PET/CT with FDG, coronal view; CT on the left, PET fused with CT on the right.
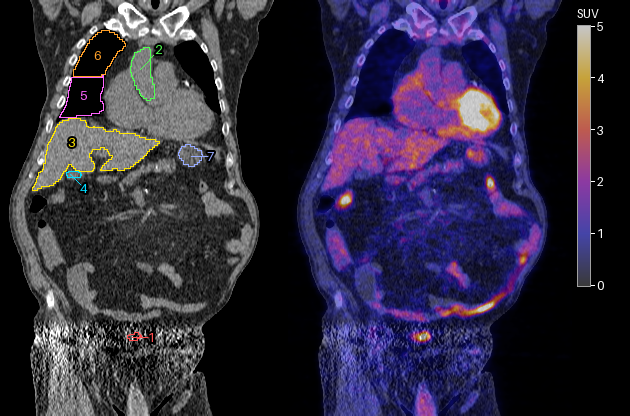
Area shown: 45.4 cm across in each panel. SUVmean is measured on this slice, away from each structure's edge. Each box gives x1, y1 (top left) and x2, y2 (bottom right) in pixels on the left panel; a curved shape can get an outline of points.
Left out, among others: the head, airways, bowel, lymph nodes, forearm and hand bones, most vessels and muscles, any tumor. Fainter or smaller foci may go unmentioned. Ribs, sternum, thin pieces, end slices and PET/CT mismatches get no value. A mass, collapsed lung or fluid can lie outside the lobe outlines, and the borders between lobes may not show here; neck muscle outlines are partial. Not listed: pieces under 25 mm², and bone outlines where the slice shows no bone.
The plane lies in the middle of the trunk.
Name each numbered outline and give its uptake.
1: urinary bladder
2: aorta, SUVmean 1.6, below the liver
3: liver, SUVmean 2.2
4: gallbladder, SUVmean 0.9, below the liver
5: right middle lobe, SUVmean 0.4, well below the liver
6: right upper lobe, SUVmean 0.5, well below the liver
7: stomach, SUVmean 2.2, similar to the liver
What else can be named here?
Left upper lobe: x1=174 y1=41 x2=219 y2=113; SUVmean 0.6, well below the liver
Pancreas: outline 158,159 174,159 174,170 147,171 146,173 140,173 131,185 120,185 122,178 129,172 135,171 141,165 154,163; SUVmean 1.5, below the liver
Myocardium: x1=166 y1=88 x2=212 y2=136; above SUV 5, the top of the scale
Right atrium: x1=104 y1=75 x2=144 y2=128; SUVmean 2.0, similar to the liver
Left ventricle: x1=181 y1=97 x2=207 y2=128; above SUV 5, the top of the scale
Right ventricle: x1=139 y1=79 x2=196 y2=138; SUVmean 2.2, similar to the liver
Portal and splenic vein: x1=97 y1=148 x2=108 y2=156
Pulmonary artery: x1=153 y1=62 x2=173 y2=80; SUVmean 1.6, below the liver
Right ilium: x1=46 y1=292 x2=53 y2=306
Left clavicle: x1=160 y1=6 x2=188 y2=36; SUVmean 1.4
Right clavicle: x1=118 y1=2 x2=144 y2=29; SUVmean 1.4
Sternum: x1=137 y1=24 x2=147 y2=35 and x1=152 y1=28 x2=160 y2=35
Right ribs: x1=104 y1=19 x2=119 y2=29 and x1=89 y1=26 x2=96 y2=33 and x1=76 y1=39 x2=84 y2=48 and x1=69 y1=54 x2=76 y2=65 and x1=63 y1=77 x2=70 y2=85 and x1=57 y1=96 x2=64 y2=108 and x1=46 y1=120 x2=52 y2=132 and x1=37 y1=152 x2=44 y2=162
Left ribs: x1=182 y1=30 x2=194 y2=38 and x1=202 y1=43 x2=206 y2=51 and x1=211 y1=60 x2=216 y2=70 and x1=216 y1=79 x2=220 y2=89 and x1=219 y1=99 x2=224 y2=110 and x1=222 y1=124 x2=227 y2=134 and x1=227 y1=154 x2=231 y2=162
There is increased uptake outside the named organs at x1=181 y1=302 x2=204 y2=314 and x1=199 y1=178 x2=204 y2=186 (brightest of these: peak above SUV 5, the top of the scale). Uptake is also increased at x1=52 y1=195 x2=61 y2=205 (peak above SUV 5, the top of the scale).